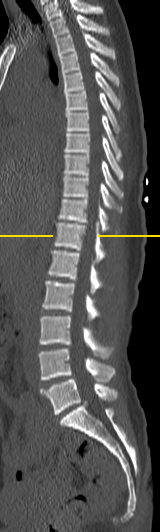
The yellow line on this side view shows where the following axial slice lies.
The line crosses the T12 vertebral body.
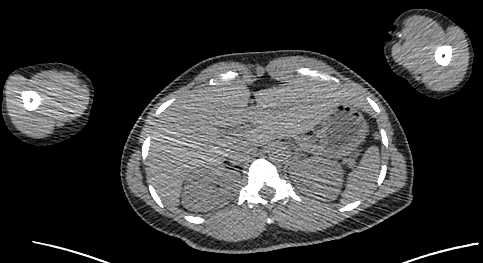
CT, axial slice, soft-tissue window.
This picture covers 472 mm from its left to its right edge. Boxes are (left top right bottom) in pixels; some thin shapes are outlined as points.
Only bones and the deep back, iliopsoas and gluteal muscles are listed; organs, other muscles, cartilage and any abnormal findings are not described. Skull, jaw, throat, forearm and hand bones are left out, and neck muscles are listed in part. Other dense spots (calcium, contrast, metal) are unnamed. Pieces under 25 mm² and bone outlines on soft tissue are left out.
T12 vertebra at (246 159 285 206). The left 8th rib is at (368 98 377 111). Left 9th rib: (381 129 387 144). Left 10th rib: (378 165 385 183). Left 11th rib at (341 201 359 211). Left 12th rib: (284 183 300 200). Right 8th rib: (157 99 173 112). The right 9th rib is at (143 138 150 157). The right 10th rib is at (149 185 162 206). The right 11th rib is at (184 216 202 221). Right 12th rib at (239 189 246 202). The left humerus is at (435 45 451 65). The right humerus is at (22 91 40 110). The left deep back muscles are at (275 202 330 229). The right deep back muscles are at (209 207 265 237).